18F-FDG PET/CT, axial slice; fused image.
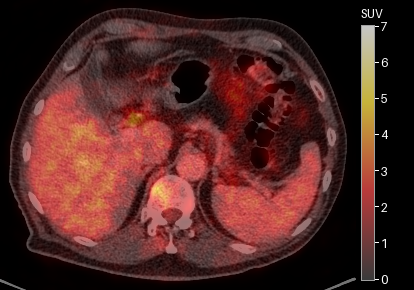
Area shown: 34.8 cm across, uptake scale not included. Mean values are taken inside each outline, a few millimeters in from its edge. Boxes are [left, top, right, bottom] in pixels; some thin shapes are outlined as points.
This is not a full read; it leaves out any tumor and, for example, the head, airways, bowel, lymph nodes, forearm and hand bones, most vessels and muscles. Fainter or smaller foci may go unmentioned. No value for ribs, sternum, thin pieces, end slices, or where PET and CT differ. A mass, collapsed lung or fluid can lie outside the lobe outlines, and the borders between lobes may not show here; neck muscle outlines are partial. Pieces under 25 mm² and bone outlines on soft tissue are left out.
Abdomen.
Anatomy and uptake:
- Right adrenal gland: [137, 166, 152, 186]
- Gallbladder: [80, 61, 113, 119]; SUVmean 0.7
- Liver: [29, 72, 172, 236] and [103, 87, 127, 105] and [128, 41, 159, 53] and [94, 51, 107, 62]; SUVmean 2.6
- Pancreas: [196, 118, 227, 151]
- Spleen: [211, 141, 321, 242]; SUVmean 2.3
- Stomach: [151, 58, 213, 108]; SUVmean 0.2
- Aorta: [176, 154, 204, 180]; SUVmean 2.4
- Inferior vena cava: [140, 152, 161, 163]
- Portal and splenic vein: [116, 126, 139, 140] and [251, 180, 270, 196]
- Left deep back muscles: [177, 232, 232, 263]; SUVmean 0.8
- Right deep back muscles: [103, 232, 165, 259]; SUVmean 1.0
- Vertebrae (parts of two levels): [148, 175, 193, 234] and [180, 224, 189, 228] and [188, 229, 193, 236] and [166, 241, 175, 253]; SUVmean 2.9
- Right ribs: [34, 100, 42, 113] and [23, 141, 28, 159] and [28, 192, 42, 213] and [142, 208, 149, 221] and [74, 237, 95, 245]
- Left ribs: [310, 80, 324, 99] and [328, 127, 335, 145] and [323, 171, 330, 190] and [293, 218, 310, 234] and [233, 244, 255, 253]